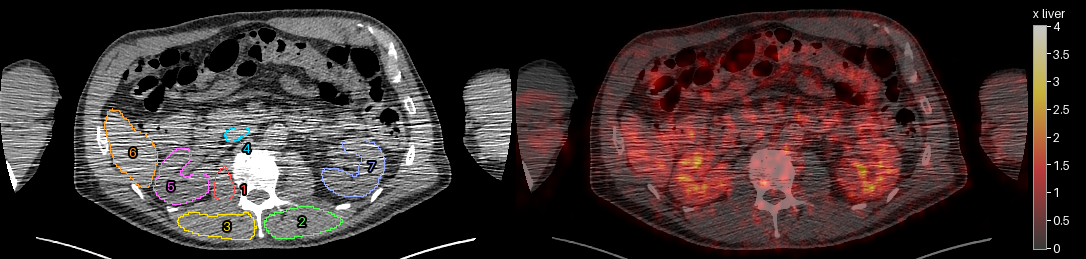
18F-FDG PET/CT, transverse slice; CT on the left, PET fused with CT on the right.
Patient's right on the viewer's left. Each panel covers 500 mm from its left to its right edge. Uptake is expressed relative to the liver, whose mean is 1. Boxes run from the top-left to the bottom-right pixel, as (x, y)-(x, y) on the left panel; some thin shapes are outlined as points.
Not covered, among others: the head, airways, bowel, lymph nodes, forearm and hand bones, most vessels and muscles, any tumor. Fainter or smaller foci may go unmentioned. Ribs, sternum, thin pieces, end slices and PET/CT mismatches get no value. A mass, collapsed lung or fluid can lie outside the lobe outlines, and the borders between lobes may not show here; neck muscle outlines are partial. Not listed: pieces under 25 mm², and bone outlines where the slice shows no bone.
Abdomen.
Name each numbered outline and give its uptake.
1: right psoas, mean uptake 0.2 times the liver's
2: left deep back muscles, mean uptake 0.2 times the liver's
3: right deep back muscles, mean uptake 0.3 times the liver's
4: inferior vena cava, mean uptake 0.7 times the liver's
5: right kidney, mean uptake 1.5 times the liver's
6: liver, here 1.0 times the whole liver's mean
7: left kidney, mean uptake 1.3 times the liver's
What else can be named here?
Pancreas: (207, 108)-(249, 127); mean uptake 0.7 times the liver's
Aorta: (262, 124)-(286, 146); mean uptake 0.6 times the liver's
Left psoas: (283, 155)-(311, 195); mean uptake 0.1 times the liver's
Vertebra: outline (248, 149) (270, 152) (267, 156) (273, 159) (277, 169) (274, 195) (293, 203) (263, 208) (259, 217) (260, 236) (257, 214) (238, 204) (241, 191) (234, 178) (235, 159); mean uptake 0.8 times the liver's
Right ribs: (97, 129)-(106, 153) and (132, 185)-(142, 198) and (167, 206)-(177, 210)
Left ribs: (394, 75)-(400, 81) and (405, 99)-(414, 113) and (406, 146)-(413, 164) and (371, 189)-(380, 201) and (335, 205)-(348, 208)
On PET there is increased uptake at (340, 165)-(350, 175) and (348, 184)-(358, 190), in or next to the left kidney (brightest of these: peak uptake 2.8 times the liver's mean). On PET there is increased uptake at (162, 176)-(172, 180) and (178, 154)-(185, 168), in or next to the right kidney (brightest of these: peak uptake 2.5 times the liver's mean).